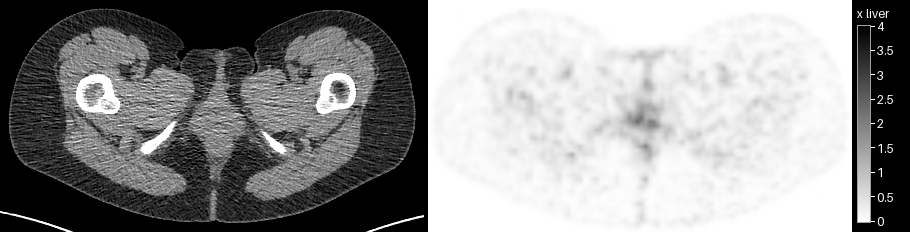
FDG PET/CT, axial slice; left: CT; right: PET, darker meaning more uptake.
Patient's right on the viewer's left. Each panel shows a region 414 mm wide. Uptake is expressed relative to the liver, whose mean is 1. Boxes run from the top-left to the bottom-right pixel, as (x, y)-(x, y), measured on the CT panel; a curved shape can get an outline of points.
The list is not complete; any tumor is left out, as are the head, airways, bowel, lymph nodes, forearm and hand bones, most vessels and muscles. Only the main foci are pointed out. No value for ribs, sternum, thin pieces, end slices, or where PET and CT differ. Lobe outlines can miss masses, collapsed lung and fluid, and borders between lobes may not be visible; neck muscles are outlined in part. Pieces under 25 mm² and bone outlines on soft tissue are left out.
Pelvis.
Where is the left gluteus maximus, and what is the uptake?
Outline (352, 119) (358, 123) (357, 145) (334, 170) (308, 187) (287, 195) (272, 198) (252, 195) (248, 187) (252, 177) (268, 169) (308, 159) (347, 120); mean uptake 0.2 times the liver's.
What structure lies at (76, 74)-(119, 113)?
Right femur, mean uptake 0.5 times the liver's.
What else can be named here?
Right inferior pubic (ischiopubic) ramus and ischium: outline (175, 120) (171, 133) (158, 147) (151, 153) (144, 154) (139, 151) (142, 143) (154, 139)
Left femur: (316, 72)-(355, 113); mean uptake 0.4 times the liver's
Right gluteus maximus: outline (71, 117) (77, 117) (97, 132) (125, 159) (154, 163) (177, 174) (183, 180) (180, 190) (153, 193) (131, 187) (82, 161) (68, 147) (65, 138) (65, 125); mean uptake 0.2 times the liver's
Left inferior pubic (ischiopubic) ramus and ischium: (259, 129)-(287, 153)
There is also increased uptake at (207, 116)-(214, 122) (peak uptake 2.3 times the liver's mean), outside the named organs.